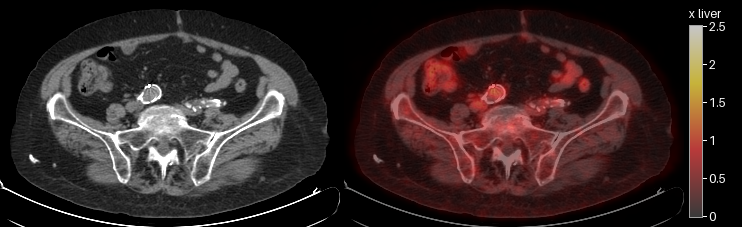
[18F]FDG PET/CT, axial slice; left: CT; right: fused PET/CT.
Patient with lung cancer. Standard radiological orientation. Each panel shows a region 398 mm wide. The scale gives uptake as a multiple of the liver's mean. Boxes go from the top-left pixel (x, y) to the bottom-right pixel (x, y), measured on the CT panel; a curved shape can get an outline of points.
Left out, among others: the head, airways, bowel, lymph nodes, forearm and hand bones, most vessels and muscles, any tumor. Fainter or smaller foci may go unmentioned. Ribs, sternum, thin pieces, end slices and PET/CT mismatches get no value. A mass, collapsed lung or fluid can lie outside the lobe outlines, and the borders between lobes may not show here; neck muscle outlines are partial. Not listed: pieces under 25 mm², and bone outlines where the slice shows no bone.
Pelvis.
Left iliac artery: (187, 100) to (225, 110). Right iliac artery, (138, 85) to (160, 101), mean uptake 0.9 times the liver's. Left iliac vein: (177, 106) to (194, 115). Right iliac vein: (126, 101) to (138, 112). The left deep back muscles are at (167, 168) to (189, 193), mean uptake 0.3 times the liver's. Right deep back muscles, (132, 163) to (158, 191), mean uptake 0.3 times the liver's. Left gluteus maximus, (209, 158) to (256, 188), mean uptake 0.2 times the liver's. The right gluteus maximus is at (86, 164) to (112, 182), mean uptake 0.3 times the liver's. The left gluteus medius is at (217, 118) to (282, 163), mean uptake 0.3 times the liver's. Right gluteus medius, (51, 122) to (109, 163), mean uptake 0.4 times the liver's. Left iliopsoas, (205, 100) to (261, 129), mean uptake 0.2 times the liver's. Right iliopsoas, (81, 105) to (124, 131), mean uptake 0.4 times the liver's. Left ilium, outline (271, 90) (283, 97) (280, 114) (246, 128) (226, 140) (214, 158) (209, 178) (196, 185) (191, 177) (196, 156) (207, 149) (215, 133) (232, 129) (250, 119) (260, 109), mean uptake 0.4 times the liver's. The right ilium is at outline (57, 93) (63, 95) (69, 110) (83, 123) (114, 135) (118, 147) (129, 160) (129, 177) (126, 182) (119, 180) (109, 150) (99, 137) (74, 124) (51, 117) (47, 103), mean uptake 0.6 times the liver's. Sacrum, (115, 115) to (213, 159) and (149, 148) to (178, 177), mean uptake 0.6 times the liver's.